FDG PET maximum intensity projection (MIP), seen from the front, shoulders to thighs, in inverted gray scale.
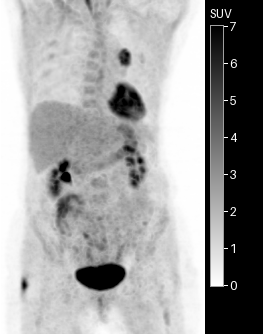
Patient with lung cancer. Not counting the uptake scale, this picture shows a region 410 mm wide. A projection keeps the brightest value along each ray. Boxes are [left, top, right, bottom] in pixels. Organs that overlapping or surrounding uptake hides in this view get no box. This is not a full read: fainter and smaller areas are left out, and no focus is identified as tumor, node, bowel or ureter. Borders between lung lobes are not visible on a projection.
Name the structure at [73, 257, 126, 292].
Urinary bladder, peak above SUV 7, the top of the scale.
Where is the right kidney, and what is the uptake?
At [44, 150, 76, 213]; peak above SUV 7, the top of the scale.
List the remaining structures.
Heart: [77, 71, 145, 124]; peak above SUV 7, the top of the scale
Left kidney: [116, 138, 150, 196]; peak above SUV 7, the top of the scale
Focal uptake over the right gluteus maximus, at [20, 278, 27, 291]: peak above SUV 7, the top of the scale. A focus of increased uptake lies in the left lung field, in or next to the left upper lobe, at [117, 48, 130, 66]; peak above SUV 7, the top of the scale. A focus of increased uptake lies in the lower neck, near the midline, at [83, 0, 92, 12]; peak SUV 5.8 in this picture.
Further increased uptake at [82, 233, 88, 238] (peak SUV 4.9 in this picture) lies outside the named organs, though on this projection it may overlap them.